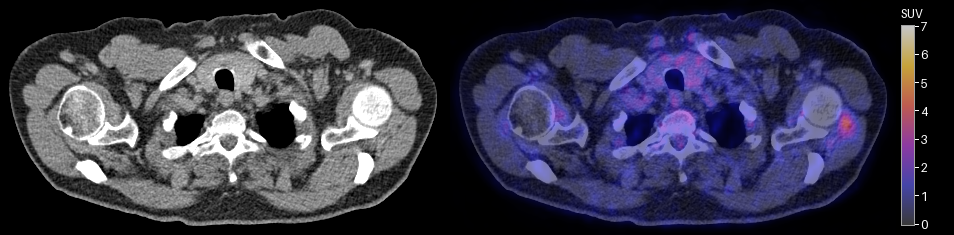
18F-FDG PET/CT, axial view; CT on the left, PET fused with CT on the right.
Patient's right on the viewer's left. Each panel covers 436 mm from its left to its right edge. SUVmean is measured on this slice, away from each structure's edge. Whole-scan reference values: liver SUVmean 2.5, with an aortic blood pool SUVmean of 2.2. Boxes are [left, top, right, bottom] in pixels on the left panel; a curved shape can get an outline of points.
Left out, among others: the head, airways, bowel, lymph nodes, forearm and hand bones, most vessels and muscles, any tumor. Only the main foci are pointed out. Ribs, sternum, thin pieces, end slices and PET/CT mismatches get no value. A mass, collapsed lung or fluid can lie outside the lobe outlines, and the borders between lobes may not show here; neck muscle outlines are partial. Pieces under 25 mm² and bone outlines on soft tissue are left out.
Level of the thoracic inlet.
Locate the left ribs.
At [290, 103, 304, 120] and [246, 129, 265, 142] and [296, 135, 309, 148].
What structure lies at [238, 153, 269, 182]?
Left deep back muscles, SUVmean 0.8.
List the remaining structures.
Vertebrae (parts of two levels): [212, 110, 244, 132] and outline 238,133 245,140 260,146 261,151 242,151 231,160 220,151 205,152 198,159 193,156 199,146 209,143 216,135 221,148 229,152 238,143 and [228, 172, 235, 180]; SUVmean 1.8
Right upper lobe: [176, 117, 201, 143]
Right scapula: [86, 115, 137, 145] and [75, 160, 105, 182]; SUVmean 0.9
Right ribs: [164, 112, 175, 131] and outline 209,128 211,136 200,142 193,152 185,151 177,157 165,156 164,150 186,146 202,136
Right humerus: [57, 86, 105, 140]; SUVmean 0.5
Left scapula: [320, 115, 379, 150] and [355, 149, 373, 183]; SUVmean 0.9
Left clavicle: [247, 41, 284, 68]; SUVmean 1.1
Right clavicle: outline 186,58 194,61 195,66 173,85 160,91 162,81; SUVmean 1.1
Left thyroid lobe: [226, 54, 254, 90]; SUVmean 1.9, below the liver
Left humerus: [351, 85, 391, 128]; SUVmean 0.6
Right deep back muscles: [195, 153, 226, 182]; SUVmean 0.8
Left upper lobe: [258, 106, 292, 145]; SUVmean 0.6, well below the liver
Right thyroid lobe: [197, 56, 225, 91]; SUVmean 1.7, below the liver
A focus of increased uptake lies at the level of the lower neck or upper chest, 16 cm left of the midline, at [393, 118, 399, 128]; peak SUV 4.0 in this picture.